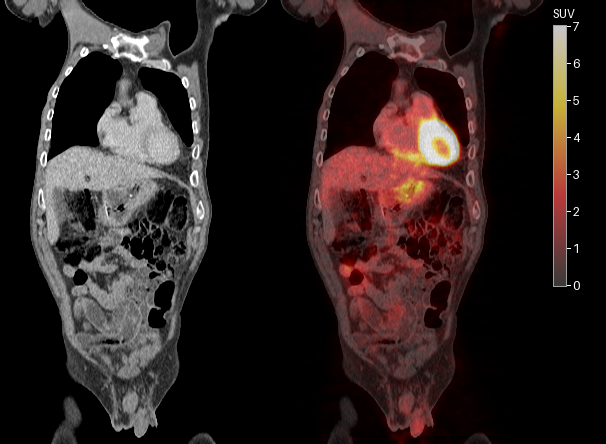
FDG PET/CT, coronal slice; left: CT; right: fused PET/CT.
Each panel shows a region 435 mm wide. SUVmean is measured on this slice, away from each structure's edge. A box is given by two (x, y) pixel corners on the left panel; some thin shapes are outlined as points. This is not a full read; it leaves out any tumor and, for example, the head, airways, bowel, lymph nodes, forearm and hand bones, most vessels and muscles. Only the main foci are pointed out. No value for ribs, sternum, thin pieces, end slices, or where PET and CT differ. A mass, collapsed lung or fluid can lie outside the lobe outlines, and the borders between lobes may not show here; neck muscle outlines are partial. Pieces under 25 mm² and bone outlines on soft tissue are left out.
The plane lies in the front part of the trunk.
| Structure | Location | Uptake |
|---|---|---|
| gallbladder | (52, 187)-(66, 222) | mean SUV 1.2, below the liver |
| liver | outline (71, 146) (86, 146) (94, 152) (115, 155) (122, 159) (135, 161) (156, 170) (161, 175) (158, 177) (132, 179) (126, 183) (108, 186) (102, 190) (94, 190) (93, 188) (69, 190) (61, 186) (54, 186) (51, 191) (51, 199) (53, 213) (58, 223) (58, 237) (53, 243) (49, 243) (45, 216) (46, 169) (48, 161) (52, 157) | mean SUV 2.0 |
| lower lobe of the right lung | (48, 148)-(63, 158) | - |
| middle lobe of the right lung | (51, 105)-(105, 147) | mean SUV 0.3, well below the liver |
| upper lobe of the left lung | (138, 69)-(191, 145) | mean SUV 0.4, well below the liver |
| upper lobe of the right lung | (56, 54)-(121, 108) | mean SUV 0.3, well below the liver |
| stomach with its contents | (98, 178)-(157, 226) | mean SUV 2.6, above the liver |
| heart muscle | (141, 124)-(180, 164) | above the display maximum of SUV 7 |
| right atrium | (95, 103)-(121, 143) | mean SUV 1.8, similar to the liver |
| left ventricle | (152, 133)-(175, 160) | mean SUV 5.1, well above the liver |
| right ventricle | (109, 103)-(161, 162) | mean SUV 2.7, above the liver |
| aorta | (120, 82)-(124, 93) | - |
| pulmonary artery | (136, 92)-(154, 104) | mean SUV 1.8, similar to the liver |
| sternum | (112, 34)-(146, 61) | - |
| right ribs | (81, 49)-(88, 57) and (65, 67)-(72, 76) and (53, 88)-(58, 96) and (47, 111)-(53, 119) and (45, 129)-(50, 140) and (40, 152)-(46, 166) and (38, 189)-(44, 205) | - |
| left ribs | (163, 60)-(168, 70) and (182, 79)-(187, 87) and (189, 97)-(194, 110) and (192, 122)-(196, 132) and (192, 146)-(198, 158) and (190, 170)-(196, 186) and (197, 202)-(203, 214) | - |